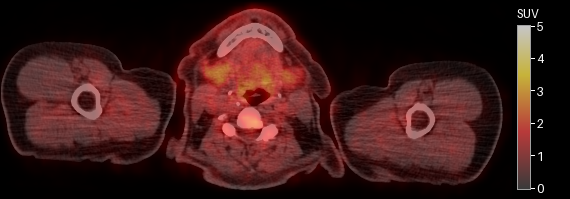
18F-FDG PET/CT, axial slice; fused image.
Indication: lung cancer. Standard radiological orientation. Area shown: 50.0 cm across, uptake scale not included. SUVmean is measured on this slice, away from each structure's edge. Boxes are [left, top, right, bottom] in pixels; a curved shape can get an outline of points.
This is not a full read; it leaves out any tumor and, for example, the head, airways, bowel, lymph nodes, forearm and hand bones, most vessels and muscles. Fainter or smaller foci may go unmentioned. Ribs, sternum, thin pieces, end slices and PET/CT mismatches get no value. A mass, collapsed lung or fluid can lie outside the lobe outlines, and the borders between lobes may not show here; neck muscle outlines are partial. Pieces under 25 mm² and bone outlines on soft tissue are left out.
Level of the middle cervical spine.
Left humerus [406, 103, 434, 138]: SUVmean 0.8. Right humerus [71, 84, 101, 119]: SUVmean 0.7. Cervical vertebrae (parts of two levels): [237, 107, 260, 128] and [218, 115, 225, 118] and [223, 124, 234, 135] and [226, 124, 233, 129] and [257, 124, 276, 140].
A focus of increased uptake lies at the level of the middle of the neck, right of the midline, in front of the spine, at [209, 67, 226, 80]; peak SUV 2.7 in this picture.